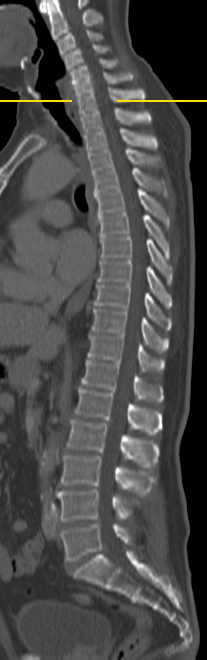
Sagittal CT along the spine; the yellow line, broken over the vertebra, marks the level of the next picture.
The slice is at C7.
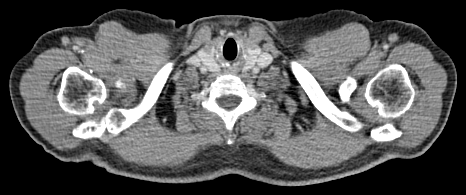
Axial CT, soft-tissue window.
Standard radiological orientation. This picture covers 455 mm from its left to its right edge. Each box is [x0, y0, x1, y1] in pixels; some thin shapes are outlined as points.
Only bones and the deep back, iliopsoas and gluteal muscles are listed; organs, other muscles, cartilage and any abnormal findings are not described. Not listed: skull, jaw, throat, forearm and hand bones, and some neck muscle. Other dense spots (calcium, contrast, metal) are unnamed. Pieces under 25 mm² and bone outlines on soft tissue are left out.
| Structure | Location |
|---|---|
| C7 vertebra | outline 223,76 237,77 247,90 265,94 255,99 251,109 235,117 229,132 222,116 192,98 193,94 206,90 |
| left clavicle | outline 293,63 313,78 331,103 359,120 361,127 349,130 325,115 296,76 |
| right clavicle | outline 169,64 170,69 152,104 118,132 108,131 107,113 111,109 138,107 157,74 |
| left humerus | [365, 64, 414, 118] |
| right humerus | [58, 66, 105, 116] |
| left scapula | [371, 120, 400, 140] and [340, 79, 355, 100] |
| right scapula | [74, 113, 106, 137] |
| left deep back muscles (part) | [238, 113, 266, 139] |
| right deep back muscles (part) | [192, 111, 222, 138] |